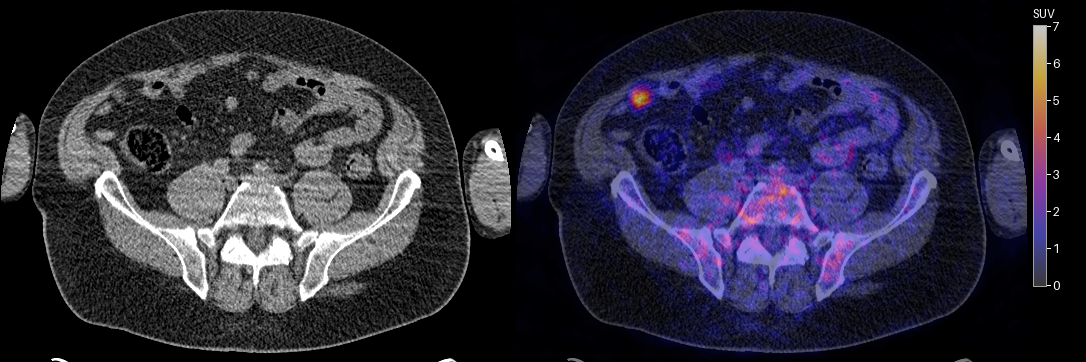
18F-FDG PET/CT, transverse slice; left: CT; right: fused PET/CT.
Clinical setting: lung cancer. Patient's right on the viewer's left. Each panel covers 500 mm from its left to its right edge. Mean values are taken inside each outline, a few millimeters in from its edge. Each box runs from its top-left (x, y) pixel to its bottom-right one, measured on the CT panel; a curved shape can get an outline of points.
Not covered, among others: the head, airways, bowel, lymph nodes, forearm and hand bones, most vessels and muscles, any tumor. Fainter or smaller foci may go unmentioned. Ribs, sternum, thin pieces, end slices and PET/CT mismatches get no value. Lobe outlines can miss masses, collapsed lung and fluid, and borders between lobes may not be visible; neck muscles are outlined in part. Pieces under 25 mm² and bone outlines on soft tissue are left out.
The slice passes through the pelvis.
[{"structure": "left iliac artery", "location": "(254, 162) to (290, 184)", "uptake": "mean SUV 2.1"}, {"structure": "right iliac artery", "location": "(214, 159) to (228, 174)"}, {"structure": "left iliac vein", "location": "(241, 174) to (277, 185)"}, {"structure": "right iliac vein", "location": "(223, 175) to (236, 190)"}, {"structure": "left paraspinal muscles", "location": "(263, 268) to (296, 308)", "uptake": "mean SUV 0.9"}, {"structure": "right paraspinal muscles", "location": "(212, 262) to (250, 308)", "uptake": "mean SUV 1.0"}, {"structure": "left gluteus maximus", "location": "(335, 283) to (364, 295)"}, {"structure": "left gluteus medius", "location": "outline (412, 199) (419, 203) (419, 214) (407, 245) (393, 258) (370, 270) (347, 278) (338, 276) (332, 267) (335, 260) (355, 243) (393, 222)", "uptake": "mean SUV 0.6"}, {"structure": "right gluteus medius", "location": "(98, 202) to (179, 271)", "uptake": "mean SUV 0.8"}, {"structure": "left iliopsoas muscle", "location": "(292, 171) to (393, 231)", "uptake": "mean SUV 1.1"}, {"structure": "right iliopsoas muscle", "location": "(141, 166) to (223, 225)", "uptake": "mean SUV 1.3"}, {"structure": "left iliac bone", "location": "outline (406, 169) (419, 179) (410, 201) (385, 224) (338, 250) (328, 265) (327, 282) (301, 301) (300, 282) (309, 254) (323, 231) (350, 234) (367, 228) (388, 207) (398, 175)", "uptake": "mean SUV 1.9"}, {"structure": "right iliac bone", "location": "outline (106, 169) (113, 169) (125, 198) (141, 217) (160, 228) (191, 228) (196, 247) (205, 259) (208, 285) (205, 298) (184, 281) (183, 265) (165, 239) (118, 210) (102, 193) (98, 196) (95, 183)", "uptake": "mean SUV 1.8"}, {"structure": "sacrum", "location": "(292, 231) to (319, 250) and (197, 228) to (214, 248) and (277, 242) to (288, 250) and (224, 242) to (234, 250)", "uptake": "mean SUV 1.6"}, {"structure": "vertebra", "location": "(215, 183) to (299, 230) and outline (241, 243) (255, 257) (276, 249) (287, 262) (261, 265) (254, 282) (253, 265) (226, 261)", "uptake": "mean SUV 2.4"}]
There is also increased uptake at (117, 92) to (131, 106) (SUV up to 6.4 here), outside the named organs.